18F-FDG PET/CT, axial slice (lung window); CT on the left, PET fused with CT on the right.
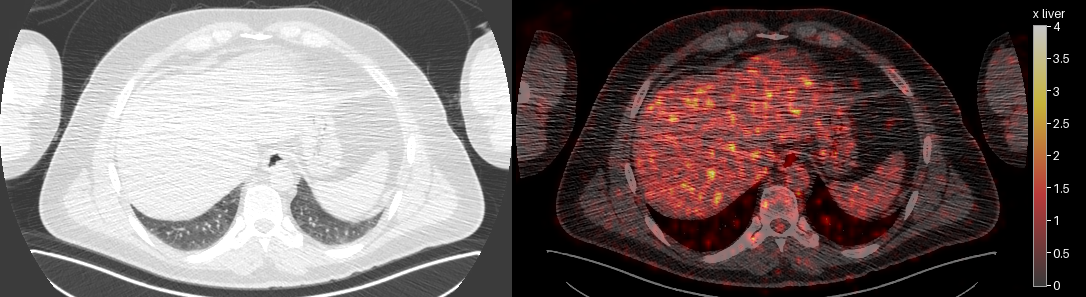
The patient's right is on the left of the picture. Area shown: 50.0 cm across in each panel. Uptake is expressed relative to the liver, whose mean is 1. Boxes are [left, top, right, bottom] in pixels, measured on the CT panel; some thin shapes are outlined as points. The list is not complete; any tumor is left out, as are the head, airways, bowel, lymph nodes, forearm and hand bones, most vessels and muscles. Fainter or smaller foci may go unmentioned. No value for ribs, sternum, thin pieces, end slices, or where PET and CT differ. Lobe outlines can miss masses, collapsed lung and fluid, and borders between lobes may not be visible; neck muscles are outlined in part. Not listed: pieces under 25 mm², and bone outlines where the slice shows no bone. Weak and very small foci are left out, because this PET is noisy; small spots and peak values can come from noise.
Level of the lung bases and upper abdomen.
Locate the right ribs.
At [115, 82, 133, 117] and [109, 165, 119, 193] and [129, 217, 153, 245] and outline 241,217 244,226 228,248 203,261 189,259 217,245.
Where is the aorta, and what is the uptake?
At [270, 168, 294, 190]; about 0.7 x liver.
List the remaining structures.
Stomach with its contents: [302, 107, 340, 172]; about 0.8 x liver; in or next to it: up to 2.3 x liver
Left ribs: [372, 71, 394, 94] and [408, 137, 414, 162] and [388, 192, 400, 219] and [282, 218, 304, 245] and [326, 245, 360, 258]
Lower lobe of the left lung: [290, 174, 383, 245]; about 0.4 x liver
Right paraspinal muscles: [220, 240, 260, 268]; about 0.2 x liver
Right humerus: [2, 82, 14, 102]
Vertebrae (parts of two levels): [234, 186, 297, 247] and [260, 239, 268, 250]; about 0.8 x liver
Left paraspinal muscles: [269, 240, 316, 268]; about 0.3 x liver
IVC: [235, 156, 255, 175]; about 0.7 x liver
Sternum: [249, 34, 265, 39]
Liver: [116, 51, 304, 218]; mean uptake on this slice 1.1 times the whole liver's mean
Lower lobe of the right lung: [132, 184, 241, 250]; about 0.4 x liver
Spleen: [316, 153, 386, 213]; about 0.8 x liver